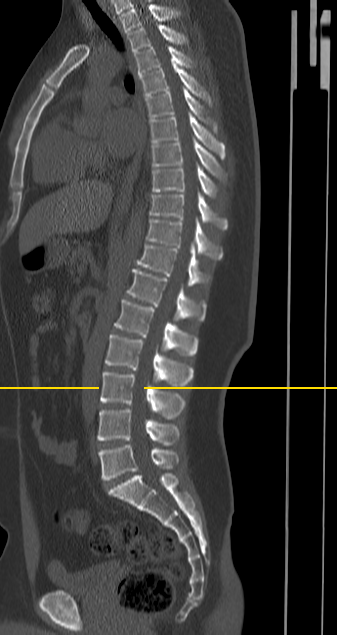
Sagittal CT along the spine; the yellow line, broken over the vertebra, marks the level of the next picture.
The slice is at L3.
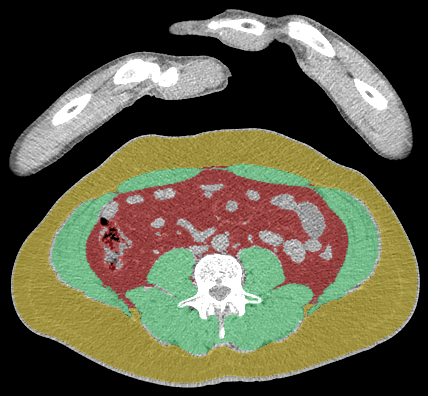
CT, axial slice, soft-tissue window, with three tissues tinted.
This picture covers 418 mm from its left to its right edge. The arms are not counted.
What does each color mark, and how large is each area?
Green: skeletal muscle, 186 cm²
Yellow: subcutaneous fat, 310 cm²
Red: visceral fat, 155 cm²